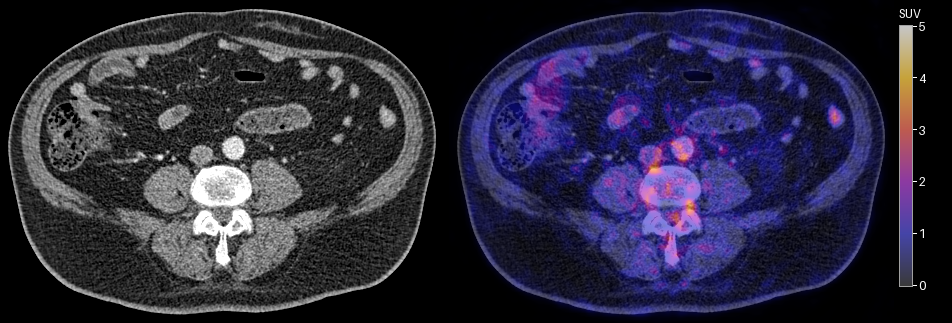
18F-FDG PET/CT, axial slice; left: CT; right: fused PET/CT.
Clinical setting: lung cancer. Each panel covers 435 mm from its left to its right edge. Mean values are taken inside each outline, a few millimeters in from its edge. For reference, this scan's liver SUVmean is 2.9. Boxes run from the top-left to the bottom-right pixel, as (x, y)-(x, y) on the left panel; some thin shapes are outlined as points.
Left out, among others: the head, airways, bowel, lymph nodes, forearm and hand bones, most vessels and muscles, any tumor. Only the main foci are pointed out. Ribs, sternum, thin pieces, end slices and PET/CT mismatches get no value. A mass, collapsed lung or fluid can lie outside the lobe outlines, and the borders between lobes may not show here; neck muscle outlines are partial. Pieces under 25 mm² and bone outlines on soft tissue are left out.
The slice passes through the abdomen.
[{"structure": "aorta", "location": "(223, 136)-(243, 160)", "uptake": "SUVmean about 2.1, below the liver"}, {"structure": "inferior vena cava", "location": "(190, 145)-(212, 164)", "uptake": "SUVmean about 1.6, below the liver"}, {"structure": "left deep back muscles", "location": "(232, 222)-(295, 277)", "uptake": "SUVmean about 0.9"}, {"structure": "right deep back muscles", "location": "(153, 227)-(214, 277)", "uptake": "SUVmean about 0.9"}, {"structure": "left psoas", "location": "(253, 161)-(297, 207)", "uptake": "SUVmean about 0.9"}, {"structure": "right psoas", "location": "(147, 165)-(189, 211)", "uptake": "SUVmean about 1.2"}, {"structure": "vertebrae (parts of two levels)", "location": "(191, 167)-(250, 205) and (233, 210)-(252, 229) and (193, 212)-(210, 232) and outline (236, 215) (247, 228) (233, 236) (226, 235) (229, 260) (222, 263) (216, 255) (220, 232) (208, 234) (199, 229) (210, 217) (220, 227) (226, 227)", "uptake": "SUVmean about 1.5"}]